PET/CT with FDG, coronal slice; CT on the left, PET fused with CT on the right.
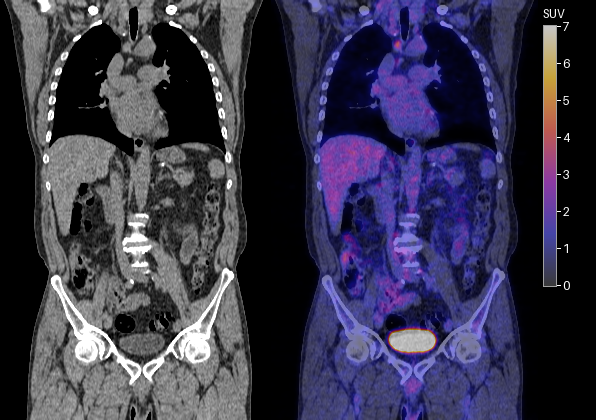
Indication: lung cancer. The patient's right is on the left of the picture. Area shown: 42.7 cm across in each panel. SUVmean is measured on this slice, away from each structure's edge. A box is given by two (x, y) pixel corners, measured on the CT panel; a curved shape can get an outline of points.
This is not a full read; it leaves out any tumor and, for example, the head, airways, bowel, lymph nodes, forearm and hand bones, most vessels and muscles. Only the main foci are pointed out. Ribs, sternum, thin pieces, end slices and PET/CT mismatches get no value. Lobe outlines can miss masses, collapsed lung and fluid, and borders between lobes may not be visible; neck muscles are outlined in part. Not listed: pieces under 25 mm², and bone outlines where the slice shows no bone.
The plane lies in the middle of the trunk.
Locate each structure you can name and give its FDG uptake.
[{"structure": "left adrenal gland", "location": "(155, 169)-(169, 183)"}, {"structure": "right adrenal gland", "location": "(116, 159)-(121, 170)"}, {"structure": "urinary bladder", "location": "(119, 334)-(163, 353)", "uptake": "peak above SUV 7, the top of the scale"}, {"structure": "liver", "location": "(48, 135)-(115, 235)", "uptake": "SUVmean 2.3"}, {"structure": "left lower lobe", "location": "(155, 99)-(224, 151)", "uptake": "SUVmean 0.2, well below the liver"}, {"structure": "right lower lobe", "location": "outline (108, 116) (115, 130) (122, 137) (131, 139) (131, 153) (127, 153) (114, 141) (106, 140) (102, 136) (92, 136) (91, 134) (64, 134) (63, 136) (57, 136) (50, 143) (53, 131) (58, 131) (63, 127) (74, 126) (75, 124) (101, 122)", "uptake": "SUVmean 0.3, well below the liver"}, {"structure": "right middle lobe", "location": "(53, 90)-(108, 130)", "uptake": "SUVmean 0.4, well below the liver"}, {"structure": "left upper lobe", "location": "(152, 24)-(213, 111)", "uptake": "SUVmean 0.4, well below the liver"}, {"structure": "right upper lobe", "location": "(57, 24)-(119, 93)", "uptake": "SUVmean 0.4, well below the liver"}, {"structure": "pancreas", "location": "(172, 171)-(193, 185)", "uptake": "SUVmean 1.3, below the liver"}, {"structure": "spleen", "location": "(208, 159)-(224, 177) and (181, 142)-(208, 149)"}, {"structure": "stomach", "location": "(156, 146)-(185, 162)", "uptake": "SUVmean 1.6, below the liver"}, {"structure": "left thyroid lobe", "location": "(138, 0)-(146, 23)", "uptake": "SUVmean 1.7, below the liver"}, {"structure": "right thyroid lobe", "location": "(122, 0)-(128, 20)"}, {"structure": "myocardium", "location": "(155, 122)-(166, 136)"}, {"structure": "left atrium", "location": "(114, 90)-(155, 130)", "uptake": "SUVmean 1.7, below the liver"}, {"structure": "right atrium", "location": "(119, 127)-(121, 130)"}, {"structure": "aorta", "location": "(134, 146)-(149, 209) and (134, 41)-(154, 55)", "uptake": "SUVmean 1.8, below the liver"}, {"structure": "left iliac artery", "location": "(150, 272)-(165, 290)"}, {"structure": "left external iliac artery", "location": "(176, 319)-(180, 321)"}, {"structure": "right iliac artery", "location": "(125, 279)-(133, 288) and (102, 311)-(107, 318)"}, {"structure": "left common iliac vein", "location": "(133, 272)-(147, 282)"}, {"structure": "left external iliac vein", "location": "(172, 321)-(180, 331)"}, {"structure": "right iliac vein", "location": "(104, 317)-(111, 329)"}, {"structure": "right common iliac vein", "location": "(122, 270)-(132, 278)"}, {"structure": "inferior vena cava", "location": "(110, 171)-(128, 265) and (120, 129)-(130, 136)", "uptake": "SUVmean 1.6, below the liver"}, {"structure": "portal and splenic vein", "location": "(171, 169)-(180, 173)"}, {"structure": "pulmonary artery", "location": "(111, 77)-(135, 89) and (137, 66)-(155, 80)", "uptake": "SUVmean 1.9, below the liver"}, {"structure": "left gluteus medius", "location": "(226, 285)-(238, 336)", "uptake": "SUVmean 0.8"}, {"structure": "right gluteus medius", "location": "(41, 302)-(53, 336)", "uptake": "SUVmean 0.7"}, {"structure": "left gluteus minimus", "location": "(216, 296)-(228, 344)", "uptake": "SUVmean 0.8"}, {"structure": "right gluteus minimus", "location": "(54, 292)-(65, 336)", "uptake": "SUVmean 0.8"}, {"structure": "left iliopsoas", "location": "outline (156, 247) (161, 247) (170, 260) (173, 261) (182, 281) (182, 286) (187, 292) (189, 304) (205, 296) (211, 290) (216, 277) (220, 276) (217, 293) (199, 313) (198, 318) (190, 325) (181, 323) (180, 311) (167, 291) (159, 273) (155, 258) and (197, 354)-(217, 383)", "uptake": "SUVmean 0.8"}, {"structure": "right iliopsoas", "location": "(67, 277)-(105, 327) and (65, 358)-(83, 381)", "uptake": "SUVmean 0.9"}, {"structure": "left ilium, acetabulum and pubic bone", "location": "outline (223, 268) (227, 268) (232, 272) (232, 278) (229, 279) (228, 284) (220, 294) (220, 301) (217, 304) (215, 316) (209, 328) (209, 335) (205, 338) (194, 338) (185, 351) (182, 352) (182, 357) (180, 355) (176, 357) (173, 353) (166, 353) (163, 356) (162, 363) (154, 369) (150, 377) (151, 380) (148, 380) (142, 370) (144, 364) (163, 354) (181, 330) (199, 320) (203, 311) (218, 293)", "uptake": "SUVmean 1.2"}, {"structure": "right ilium, acetabulum and pubic bone", "location": "outline (53, 276) (59, 277) (62, 290) (86, 323) (101, 330) (110, 339) (119, 354) (140, 366) (140, 374) (135, 380) (130, 383) (131, 375) (117, 361) (117, 356) (114, 353) (100, 359) (99, 352) (97, 350) (96, 353) (89, 342) (81, 340) (75, 335) (73, 326) (65, 314) (59, 294) (51, 284) (51, 277)", "uptake": "SUVmean 1.1"}, {"structure": "left clavicle", "location": "(166, 6)-(175, 14)", "uptake": "SUVmean 1.0"}, {"structure": "right clavicle", "location": "(89, 6)-(97, 14)"}, {"structure": "left femur", "location": "(185, 339)-(209, 363)", "uptake": "SUVmean 0.7"}, {"structure": "right femur", "location": "(75, 339)-(97, 363)", "uptake": "SUVmean 0.5"}, {"structure": "right humerus", "location": "(37, 0)-(49, 10)"}, {"structure": "vertebrae (parts of two levels)", "location": "(129, 223)-(141, 226) and (127, 234)-(141, 241) and (126, 247)-(144, 252) and (134, 262)-(146, 265)"}, {"structure": "right ribs", "location": "(90, 21)-(100, 27) and (73, 36)-(79, 40) and (61, 52)-(67, 59) and (55, 67)-(60, 74) and (51, 82)-(56, 89) and (49, 96)-(54, 104) and (48, 111)-(53, 121) and (46, 131)-(50, 140) and (43, 154)-(47, 162) and (46, 182)-(49, 190)"}, {"structure": "left ribs", "location": "(169, 22)-(180, 27) and (189, 36)-(195, 42) and (200, 51)-(206, 57) and (208, 64)-(213, 70) and (212, 77)-(217, 85) and (216, 92)-(220, 102) and (218, 109)-(223, 119) and (221, 127)-(226, 138) and (225, 152)-(229, 162) and (227, 180)-(231, 188)"}]